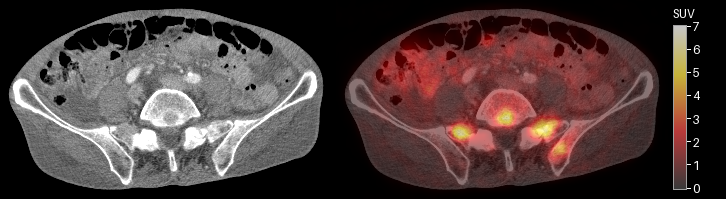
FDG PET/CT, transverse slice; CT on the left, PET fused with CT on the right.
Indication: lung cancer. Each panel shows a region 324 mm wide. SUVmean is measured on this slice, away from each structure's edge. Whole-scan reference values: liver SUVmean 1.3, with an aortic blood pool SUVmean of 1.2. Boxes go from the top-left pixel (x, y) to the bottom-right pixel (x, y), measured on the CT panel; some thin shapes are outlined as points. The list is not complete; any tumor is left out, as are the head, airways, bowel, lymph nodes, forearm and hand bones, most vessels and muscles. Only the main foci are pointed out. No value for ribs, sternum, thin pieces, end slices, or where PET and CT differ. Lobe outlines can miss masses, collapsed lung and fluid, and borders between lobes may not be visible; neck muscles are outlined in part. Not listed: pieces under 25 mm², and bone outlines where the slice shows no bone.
The slice passes through the pelvis.
| Structure | Location | Uptake |
|---|---|---|
| left iliac artery | (186, 73) to (200, 83) | - |
| right iliac artery | (126, 68) to (139, 83) | - |
| left iliac vein | (160, 74) to (189, 90) | - |
| right iliac vein | (127, 84) to (142, 99) | - |
| left deep back muscles | (181, 152) to (210, 182) | SUVmean about 0.6 |
| right deep back muscles | (136, 153) to (167, 185) | SUVmean about 0.5 |
| right gluteus maximus | (87, 170) to (106, 178) | - |
| left gluteus medius | outline (300, 102) (303, 102) (303, 107) (299, 115) (273, 136) (260, 152) (249, 158) (238, 156) (241, 145) (253, 131) | SUVmean about 0.5 |
| right gluteus medius | outline (21, 110) (35, 114) (47, 124) (97, 148) (105, 157) (105, 164) (92, 166) (75, 160) (48, 141) (30, 140) (19, 116) | SUVmean about 0.5 |
| left psoas | (201, 76) to (229, 112) | SUVmean about 0.7 |
| left iliacus | (235, 111) to (263, 120) | - |
| right psoas | (98, 84) to (128, 120) | SUVmean about 0.7 |
| right iliacus | (52, 105) to (100, 126) | - |
| left ilium | outline (307, 70) (316, 74) (316, 89) (312, 95) (280, 110) (247, 132) (234, 151) (232, 163) (223, 175) (218, 175) (212, 154) (235, 121) (254, 121) (265, 116) (295, 89) | SUVmean about 1.0 away from the focus |
| right ilium | outline (19, 77) (28, 80) (42, 103) (69, 124) (83, 130) (108, 128) (109, 135) (132, 159) (131, 181) (124, 184) (120, 180) (110, 169) (103, 151) (91, 140) (16, 103) (13, 84) | SUVmean about 0.7 |
| sacrum | (109, 127) to (154, 149) and (187, 121) to (232, 141) | - |
| vertebra | (141, 90) to (199, 126) and (184, 136) to (202, 149) and (143, 139) to (157, 150) and (169, 151) to (175, 170) | SUVmean about 1.9 away from the focus |
A focus of increased uptake lies in the sacrum, at (117, 126) to (132, 138); peak SUV 6.2 in this picture. A focus of increased uptake lies in the spine, at (162, 111) to (175, 123); peak SUV 6.0 in this picture. A focus of increased uptake lies at the edge of the sacrum, at (197, 122) to (218, 136); peak SUV 5.9 in this picture. A focus of increased uptake lies in the left ilium, at (221, 146) to (227, 151); peak SUV 4.3 in this picture.